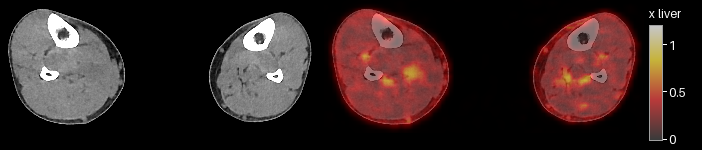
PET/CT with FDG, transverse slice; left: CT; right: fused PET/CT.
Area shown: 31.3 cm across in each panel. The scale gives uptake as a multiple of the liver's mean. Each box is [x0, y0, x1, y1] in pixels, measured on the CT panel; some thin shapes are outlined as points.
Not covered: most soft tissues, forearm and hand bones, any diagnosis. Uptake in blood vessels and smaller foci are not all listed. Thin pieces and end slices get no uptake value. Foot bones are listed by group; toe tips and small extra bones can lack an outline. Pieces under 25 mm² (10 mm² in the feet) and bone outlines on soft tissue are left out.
Lower legs.
Structures:
Left fibula: [266, 69, 284, 82]
Right fibula: [41, 66, 58, 80]
Left tibia: [243, 17, 275, 51]; mean uptake 0.1 times the liver's
Right tibia: [47, 14, 78, 48]; mean uptake 0.1 times the liver's